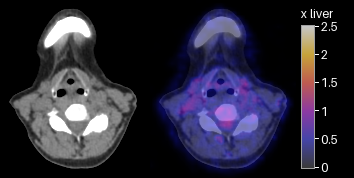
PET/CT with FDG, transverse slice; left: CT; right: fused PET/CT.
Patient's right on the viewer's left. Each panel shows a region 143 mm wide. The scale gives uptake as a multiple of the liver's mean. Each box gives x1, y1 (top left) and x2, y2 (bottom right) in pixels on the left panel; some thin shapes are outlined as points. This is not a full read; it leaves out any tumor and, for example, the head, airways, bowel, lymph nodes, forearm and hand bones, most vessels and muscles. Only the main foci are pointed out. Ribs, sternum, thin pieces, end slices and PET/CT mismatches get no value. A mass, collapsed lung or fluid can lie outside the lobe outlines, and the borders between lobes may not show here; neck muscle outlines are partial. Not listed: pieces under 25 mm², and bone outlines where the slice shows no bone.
Level of the middle cervical spine.
| Structure | Location |
|---|---|
| cervical vertebrae (parts of two levels) | x1=64 y1=105 x2=86 y2=119 and x1=49 y1=110 x2=69 y2=132 and x1=84 y1=114 x2=106 y2=133 and x1=93 y1=123 x2=106 y2=132 and x1=57 y1=126 x2=65 y2=130 |